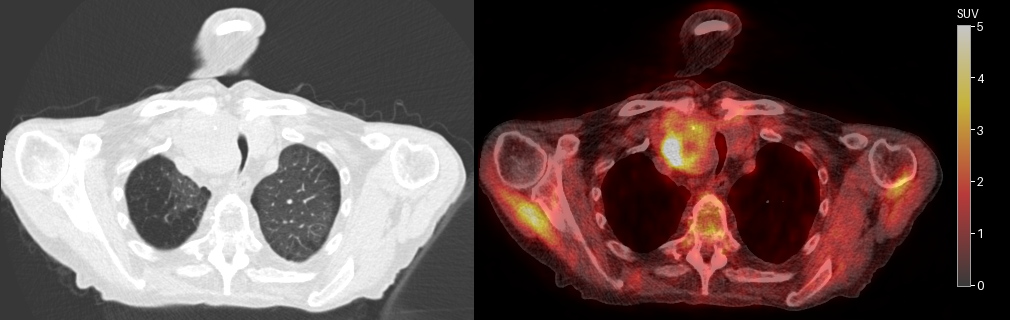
18F-FDG PET/CT, axial view (lung window); CT on the left, PET fused with CT on the right.
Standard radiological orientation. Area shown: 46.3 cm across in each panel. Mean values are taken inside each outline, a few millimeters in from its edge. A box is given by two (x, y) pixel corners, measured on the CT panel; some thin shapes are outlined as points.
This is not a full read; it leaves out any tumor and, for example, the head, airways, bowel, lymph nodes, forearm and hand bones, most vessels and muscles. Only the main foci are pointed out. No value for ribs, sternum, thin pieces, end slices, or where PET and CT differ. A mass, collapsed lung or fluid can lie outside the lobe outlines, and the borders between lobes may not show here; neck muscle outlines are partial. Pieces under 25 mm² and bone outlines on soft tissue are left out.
Thoracic level.
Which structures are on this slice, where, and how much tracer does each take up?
Outlined structures:
Upper lobe of the left lung: (251, 143)-(340, 262); mean SUV 0.5
Upper lobe of the right lung: (124, 154)-(210, 250); mean SUV 0.4
Left lobe of the thyroid: (248, 127)-(265, 157); mean SUV 1.4
Right lobe of the thyroid: outline (232, 120) (237, 121) (234, 142) (238, 157) (235, 164) (230, 169) (226, 169) (222, 166) (234, 161) (230, 146) (232, 139) (228, 133) (228, 124) and (201, 163)-(209, 169)
Left paraspinal muscles: (234, 274)-(260, 294); mean SUV 0.7
Right paraspinal muscles: (192, 271)-(220, 291); mean SUV 0.8
Left clavicle: (244, 98)-(305, 120); mean SUV 1.4
Right clavicle: (141, 98)-(214, 115); mean SUV 1.0
Left humerus: (390, 139)-(438, 188); mean SUV 1.0
Right humerus: (15, 131)-(69, 188); mean SUV 0.7
Left scapula: outline (349, 257) (353, 269) (348, 282) (325, 302) (310, 305) (310, 295) (324, 289) and (363, 133)-(389, 148); mean SUV 1.2
Right scapula: outline (88, 134) (97, 136) (100, 145) (87, 163) (84, 175) (86, 196) (107, 246) (130, 277) (142, 280) (141, 288) (122, 277) (108, 248) (97, 239) (86, 238) (65, 207) (53, 196) (54, 186) (68, 171) (71, 153); mean SUV 1.4
Vertebrae (parts of four levels): (215, 195)-(245, 211) and (214, 209)-(248, 236) and outline (218, 237) (223, 242) (220, 253) (224, 262) (229, 265) (234, 262) (237, 253) (235, 240) (242, 240) (245, 245) (243, 253) (248, 258) (247, 264) (231, 275) (228, 282) (230, 293) (224, 293) (223, 275) (209, 259) and (195, 265)-(208, 274) and (248, 269)-(262, 279); mean SUV 2.3
Right ribs: (149, 138)-(170, 153) and (118, 160)-(136, 173) and (114, 188)-(122, 201) and (118, 212)-(128, 228) and (183, 236)-(206, 250) and (129, 242)-(156, 259)
Left ribs: (283, 129)-(302, 141) and (317, 143)-(331, 151) and (340, 169)-(348, 184) and (341, 198)-(350, 214) and (326, 234)-(340, 254) and (255, 240)-(260, 247) and (265, 270)-(314, 281)
There is a focus of increased uptake at the level of the chest, over 4 cm in front of the spine (peak above the display maximum of SUV 5), at (182, 121)-(229, 170). A focus of increased uptake lies at the level of the chest, 17 cm right of the midline, next to the right scapula, at (32, 199)-(70, 235); SUV up to 4.5 here. Focal uptake in the left arm or shoulder, at (414, 182)-(428, 193): SUV up to 3.2 here.